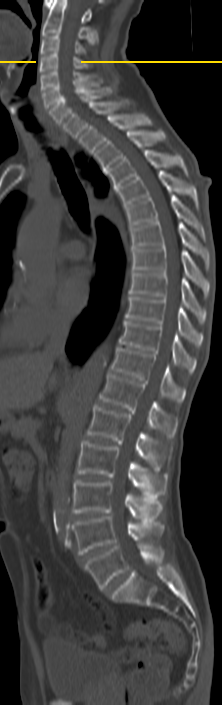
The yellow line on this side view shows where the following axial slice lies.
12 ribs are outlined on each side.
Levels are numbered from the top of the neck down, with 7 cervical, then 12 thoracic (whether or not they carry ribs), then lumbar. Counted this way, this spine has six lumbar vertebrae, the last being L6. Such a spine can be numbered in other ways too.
The line crosses the C4 vertebral body.
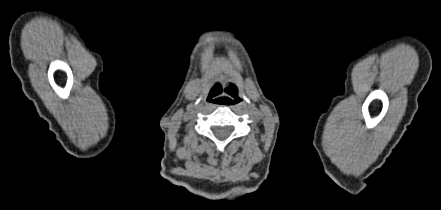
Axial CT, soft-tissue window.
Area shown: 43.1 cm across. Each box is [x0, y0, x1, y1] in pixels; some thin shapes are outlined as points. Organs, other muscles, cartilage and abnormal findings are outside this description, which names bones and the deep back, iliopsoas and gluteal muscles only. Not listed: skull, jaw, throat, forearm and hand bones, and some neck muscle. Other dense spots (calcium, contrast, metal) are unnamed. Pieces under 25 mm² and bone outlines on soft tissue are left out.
Anatomy:
- C4 vertebra: [195, 108, 251, 150]
- Left humerus: [362, 90, 387, 128]
- Right humerus: [48, 60, 73, 99]